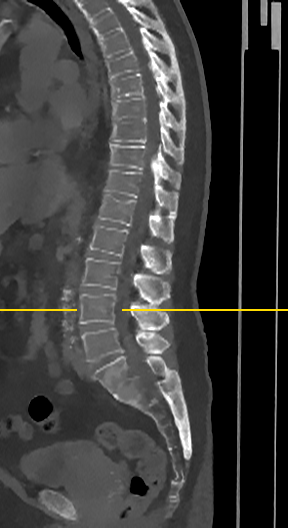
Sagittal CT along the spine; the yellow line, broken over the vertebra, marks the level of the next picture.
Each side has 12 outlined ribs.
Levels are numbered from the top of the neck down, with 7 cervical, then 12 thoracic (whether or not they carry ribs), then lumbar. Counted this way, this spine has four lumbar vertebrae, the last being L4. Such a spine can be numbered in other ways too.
The slice is at L3.
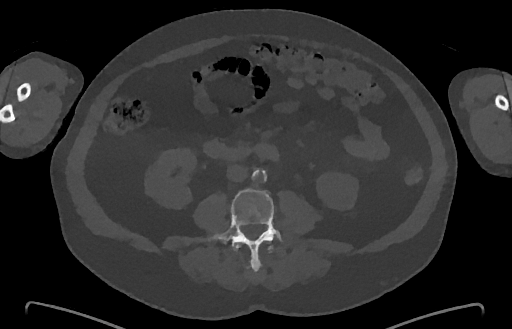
CT, axial slice, bone window.
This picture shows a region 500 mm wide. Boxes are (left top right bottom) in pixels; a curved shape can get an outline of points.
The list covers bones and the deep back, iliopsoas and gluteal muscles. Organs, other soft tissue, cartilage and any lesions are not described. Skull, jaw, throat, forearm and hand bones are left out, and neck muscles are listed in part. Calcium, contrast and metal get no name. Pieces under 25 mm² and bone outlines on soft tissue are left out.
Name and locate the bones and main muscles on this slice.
Labeled structures:
L3 vertebra: (219 190 274 271)
Left deep back muscles: (263 242 323 287)
Right deep back muscles: (183 245 248 287)
Left psoas: (278 191 314 232)
Right psoas: (195 193 227 230)